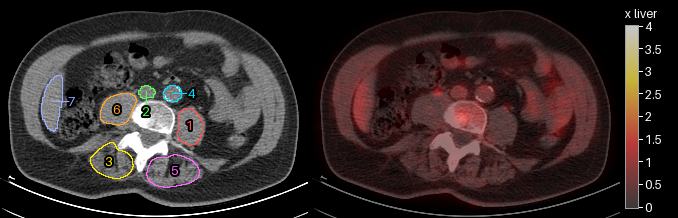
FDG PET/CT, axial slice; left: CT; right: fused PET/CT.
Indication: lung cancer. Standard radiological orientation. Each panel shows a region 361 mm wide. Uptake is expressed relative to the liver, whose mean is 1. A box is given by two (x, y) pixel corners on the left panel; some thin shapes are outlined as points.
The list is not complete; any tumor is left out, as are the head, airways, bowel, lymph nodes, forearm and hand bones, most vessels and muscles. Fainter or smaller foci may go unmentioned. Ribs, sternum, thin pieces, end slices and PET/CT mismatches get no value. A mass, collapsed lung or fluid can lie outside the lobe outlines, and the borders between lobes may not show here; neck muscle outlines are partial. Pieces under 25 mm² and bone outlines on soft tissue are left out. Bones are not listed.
The slice passes through the abdomen.
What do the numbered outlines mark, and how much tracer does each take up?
1: left psoas, mean uptake 0.3 times the liver's
2: inferior vena cava
3: right deep back muscles, mean uptake 0.4 times the liver's
4: aorta, mean uptake 0.7 times the liver's
5: left deep back muscles, mean uptake 0.4 times the liver's
6: right psoas, mean uptake 0.4 times the liver's
7: liver, here 0.8 times the whole liver's mean